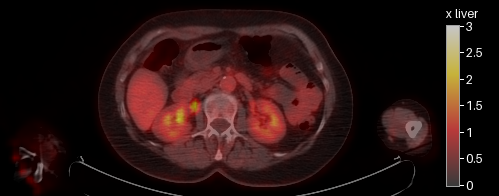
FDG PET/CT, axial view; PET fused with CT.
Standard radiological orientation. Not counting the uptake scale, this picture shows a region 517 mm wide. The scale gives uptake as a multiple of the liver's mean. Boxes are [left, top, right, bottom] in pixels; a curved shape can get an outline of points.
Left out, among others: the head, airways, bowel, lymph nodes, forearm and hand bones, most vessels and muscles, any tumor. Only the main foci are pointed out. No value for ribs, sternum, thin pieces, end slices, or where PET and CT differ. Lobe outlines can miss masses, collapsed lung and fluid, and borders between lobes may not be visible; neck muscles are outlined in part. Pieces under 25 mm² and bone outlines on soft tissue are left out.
Abdominal level.
| Structure | Location | Uptake |
|---|---|---|
| left kidney | [248, 100, 285, 142] | mean uptake 1.1 times the liver's |
| right kidney | [152, 103, 190, 141] | - |
| liver | [126, 69, 167, 129] and [181, 34, 194, 38] | mean uptake on this slice 0.9 times the whole liver's mean |
| pancreas | [186, 70, 213, 90] | mean uptake 0.6 times the liver's |
| stomach | [185, 39, 229, 68] | mean uptake 0.3 times the liver's |
| aorta | [219, 76, 235, 91] | mean uptake 0.9 times the liver's |
| inferior vena cava | [198, 84, 211, 92] | - |
| left deep back muscles | [224, 140, 265, 168] | mean uptake 0.3 times the liver's |
| right deep back muscles | [168, 140, 214, 166] | mean uptake 0.4 times the liver's |
| left psoas | [237, 107, 246, 129] | - |
| right psoas | [195, 106, 202, 127] | - |
| left humerus | [406, 121, 421, 137] | - |
| vertebrae (parts of two levels) | [193, 94, 245, 140] and [215, 151, 221, 159] | mean uptake 0.6 times the liver's |
| right ribs | [121, 105, 124, 114] and [149, 142, 160, 148] | - |
| left ribs | [323, 80, 328, 88] and [317, 119, 324, 132] and [275, 153, 285, 155] | - |
On PET there is increased uptake at [178, 116, 181, 120], in or next to the right kidney (peak uptake 2.2 times the liver's mean).